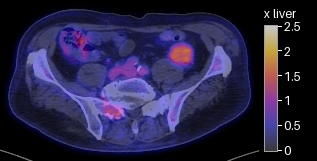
18F-FDG PET/CT, axial view; fused image.
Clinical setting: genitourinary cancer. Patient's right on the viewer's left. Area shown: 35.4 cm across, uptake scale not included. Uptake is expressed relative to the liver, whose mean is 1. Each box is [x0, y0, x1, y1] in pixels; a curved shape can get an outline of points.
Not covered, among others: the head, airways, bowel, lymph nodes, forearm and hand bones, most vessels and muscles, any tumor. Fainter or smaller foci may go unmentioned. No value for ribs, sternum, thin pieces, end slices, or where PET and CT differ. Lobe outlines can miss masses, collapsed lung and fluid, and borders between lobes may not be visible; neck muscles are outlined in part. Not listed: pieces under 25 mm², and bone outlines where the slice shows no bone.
Pelvic level.
Left common iliac artery: [142, 65, 151, 74]. Right common iliac artery: [126, 57, 137, 66]. The left common iliac vein is at [124, 67, 137, 76]. Right common iliac vein [108, 66, 126, 78]: mean uptake 0.9 times the liver's. Left deep back muscles, [140, 118, 166, 139], mean uptake 0.3 times the liver's. Right deep back muscles, [105, 120, 131, 143], mean uptake 0.4 times the liver's. Right gluteus maximus at [61, 122, 86, 136]. Left gluteus medius [181, 75, 224, 117]: mean uptake 0.2 times the liver's. The right gluteus medius is at [31, 81, 85, 123], mean uptake 0.2 times the liver's. Left iliopsoas [151, 53, 212, 90]: mean uptake 0.2 times the liver's. Right iliopsoas [50, 64, 104, 94]: mean uptake 0.3 times the liver's. Left ilium outline 216,45 221,46 229,58 230,70 225,76 220,72 204,80 185,96 180,106 178,122 173,127 173,131 170,131 168,113 171,94 190,88 205,75 211,66: mean uptake 0.6 times the liver's. The right ilium is at outline 41,48 45,49 47,64 54,77 71,93 87,98 89,96 90,103 97,112 102,125 100,139 89,131 86,115 79,103 55,83 36,76 33,64 26,63 29,54, mean uptake 0.5 times the liver's. The sacrum is at [90, 94, 170, 126], mean uptake 0.7 times the liver's. Vertebra [111, 78, 154, 98] and [145, 111, 155, 116]: mean uptake 0.5 times the liver's.